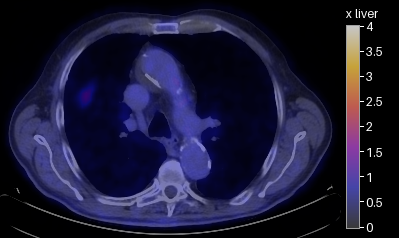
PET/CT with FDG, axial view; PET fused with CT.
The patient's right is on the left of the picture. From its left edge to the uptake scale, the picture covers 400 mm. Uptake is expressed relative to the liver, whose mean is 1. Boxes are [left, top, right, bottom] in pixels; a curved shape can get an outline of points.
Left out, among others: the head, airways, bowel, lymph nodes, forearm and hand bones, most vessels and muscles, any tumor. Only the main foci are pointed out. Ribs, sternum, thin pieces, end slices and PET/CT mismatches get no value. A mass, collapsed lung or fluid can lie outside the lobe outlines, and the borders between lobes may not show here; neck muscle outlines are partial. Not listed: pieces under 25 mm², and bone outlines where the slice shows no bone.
The slice passes through the chest.
Left lower lobe, [197, 152, 263, 197], mean uptake 0.2 times the liver's. The right lower lobe is at outline 159,165 146,185 134,194 106,194 92,182 104,186 136,182 152,173. Left upper lobe, [150, 32, 276, 156], mean uptake 0.2 times the liver's. Right upper lobe, [64, 34, 163, 185], mean uptake 0.3 times the liver's. The aorta is at [141, 50, 178, 89] and [181, 141, 209, 178], mean uptake 0.7 times the liver's. Left deep back muscles [176, 203, 205, 215]: mean uptake 0.4 times the liver's. Right deep back muscles: [138, 203, 165, 215]. The left scapula is at outline 300,132 304,132 305,134 296,143 292,160 282,174 266,188 263,196 259,196 265,186 281,173 289,161 293,151 294,138. Right scapula: outline 36,135 45,139 51,151 51,160 54,168 63,179 77,190 81,199 77,197 75,192 54,171 50,162 49,151 34,138. Sternum: [151, 23, 181, 33]. Vertebrae (parts of two levels): [160, 161, 184, 183] and [137, 190, 186, 206] and [166, 202, 174, 215]. The right ribs are at [60, 50, 81, 88] and [57, 105, 63, 128] and [63, 147, 79, 178] and outline 155,180 156,189 149,196 130,205 100,201 102,197 124,198 136,195 148,189. Left ribs at [216, 25, 233, 34] and [274, 85, 282, 122] and [263, 147, 276, 175] and [183, 182, 202, 200] and [230, 190, 251, 204].